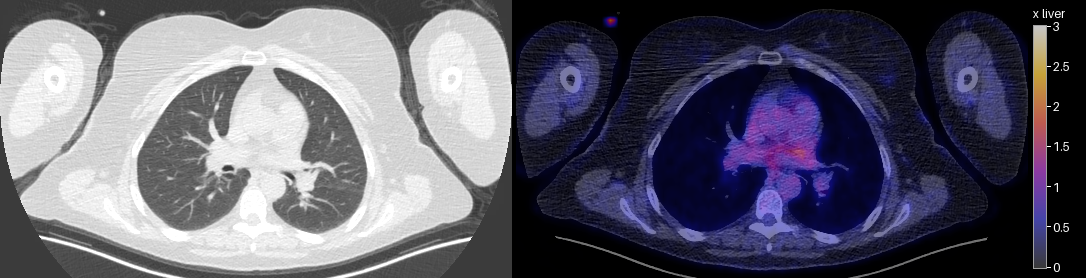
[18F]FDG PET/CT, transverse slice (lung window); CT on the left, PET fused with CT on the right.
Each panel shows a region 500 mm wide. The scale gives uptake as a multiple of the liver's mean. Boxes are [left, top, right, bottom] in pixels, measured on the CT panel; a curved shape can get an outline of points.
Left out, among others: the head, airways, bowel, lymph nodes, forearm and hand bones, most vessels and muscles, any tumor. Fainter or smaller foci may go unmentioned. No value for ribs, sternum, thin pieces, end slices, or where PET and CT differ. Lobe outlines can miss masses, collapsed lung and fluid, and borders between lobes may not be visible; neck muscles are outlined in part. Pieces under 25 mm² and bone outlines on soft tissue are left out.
Thoracic level.
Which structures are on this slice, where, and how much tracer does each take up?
Anatomy and uptake:
Lower lobe of the left lung: [273, 181, 361, 232]; about 0.3 x liver
Lower lobe of the right lung: [138, 154, 249, 229]; about 0.2 x liver
Middle lobe of the right lung: [141, 124, 211, 165]; about 0.2 x liver
Upper lobe of the left lung: [273, 68, 366, 192]; about 0.2 x liver
Upper lobe of the right lung: [158, 66, 252, 143]; about 0.2 x liver
Right atrium: [237, 99, 250, 117]
Aorta: [242, 104, 275, 133] and [261, 173, 284, 199]; about 0.9 x liver
Pulmonary artery: [274, 102, 302, 140] and [215, 150, 245, 163] and [303, 178, 313, 189]; about 0.8 x liver
Left paraspinal muscles: [258, 233, 293, 249]; about 0.3 x liver
Right paraspinal muscles: [211, 232, 248, 249]; about 0.3 x liver
Left humerus: [441, 66, 461, 92]; about 0.3 x liver
Right humerus: [44, 66, 64, 92]; about 0.3 x liver
Left scapula: [359, 205, 393, 236]
Right scapula: [104, 199, 138, 233]
Sternum: [242, 52, 266, 63]
Vertebra: [234, 190, 282, 237]; about 0.7 x liver
Right ribs: [160, 84, 185, 112] and [132, 133, 143, 155] and [131, 187, 143, 214] and [163, 229, 188, 240]
Left ribs: [323, 84, 347, 112] and [363, 145, 373, 175] and [346, 207, 365, 231] and [296, 230, 322, 243]